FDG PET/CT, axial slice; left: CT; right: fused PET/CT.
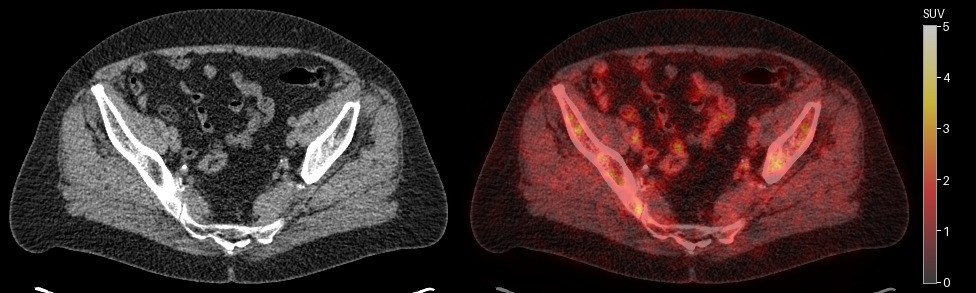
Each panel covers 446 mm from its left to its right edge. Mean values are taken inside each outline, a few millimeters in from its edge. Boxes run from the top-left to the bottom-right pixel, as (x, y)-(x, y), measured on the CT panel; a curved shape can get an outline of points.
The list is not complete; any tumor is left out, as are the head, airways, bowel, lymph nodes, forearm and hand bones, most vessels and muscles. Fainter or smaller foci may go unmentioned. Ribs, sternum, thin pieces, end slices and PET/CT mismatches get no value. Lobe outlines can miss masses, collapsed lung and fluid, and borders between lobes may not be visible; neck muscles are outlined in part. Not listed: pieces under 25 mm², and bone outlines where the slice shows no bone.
The slice passes through the pelvis.
The left iliac artery is at (288, 117)-(295, 125). Right iliac artery at (170, 126)-(176, 136). Left iliac vein: (287, 131)-(296, 147). Right iliac vein at (170, 137)-(179, 151). The left gluteus maximus is at outline (380, 186) (389, 189) (393, 205) (392, 214) (386, 219) (319, 234) (286, 250) (276, 247) (277, 235) (300, 220) (343, 205), SUVmean 0.8. Right gluteus maximus outline (66, 185) (81, 186) (169, 220) (189, 237) (190, 245) (187, 248) (171, 247) (136, 231) (76, 213) (63, 201) (63, 186): SUVmean 0.7. Left gluteus medius, (316, 105)-(396, 204), SUVmean 1.1. The right gluteus medius is at (60, 111)-(149, 202), SUVmean 1.1. Left gluteus minimus, outline (368, 102) (378, 105) (378, 113) (366, 144) (349, 161) (333, 170) (334, 163) (353, 144) (360, 111), SUVmean 0.9. The right gluteus minimus is at outline (90, 100) (96, 106) (105, 134) (132, 165) (133, 171) (117, 164) (97, 144) (83, 113) (83, 106), SUVmean 0.9. Left iliopsoas (294, 85)-(356, 141): SUVmean 1.0. Right iliopsoas, (113, 95)-(169, 151), SUVmean 1.1. The left ilium is at (302, 102)-(359, 184), SUVmean 1.9. Right ilium outline (96, 85) (102, 86) (124, 124) (143, 145) (159, 155) (173, 182) (178, 183) (181, 202) (178, 216) (165, 208) (136, 166) (111, 141) (96, 95) (91, 90): SUVmean 1.9. The sacrum is at outline (183, 208) (199, 225) (264, 228) (280, 219) (282, 224) (272, 235) (272, 241) (265, 244) (250, 236) (246, 245) (234, 245) (232, 253) (228, 253) (228, 249) (212, 236) (202, 239) (193, 236) (180, 221), SUVmean 1.1.